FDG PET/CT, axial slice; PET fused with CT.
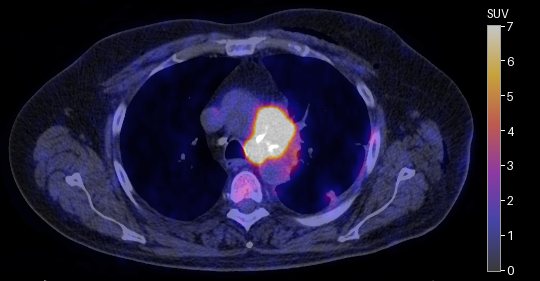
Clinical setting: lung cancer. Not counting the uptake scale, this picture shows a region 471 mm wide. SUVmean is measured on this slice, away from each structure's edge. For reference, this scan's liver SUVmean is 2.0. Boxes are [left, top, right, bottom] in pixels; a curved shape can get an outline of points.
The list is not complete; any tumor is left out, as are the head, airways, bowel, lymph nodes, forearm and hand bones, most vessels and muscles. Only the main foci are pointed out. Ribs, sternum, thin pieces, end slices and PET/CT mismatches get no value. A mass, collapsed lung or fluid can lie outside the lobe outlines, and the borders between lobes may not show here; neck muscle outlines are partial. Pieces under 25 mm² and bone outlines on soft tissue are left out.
Chest.
The left lower lobe is at [277, 180, 333, 212], SUVmean 0.7, well below the liver. The left upper lobe is at [264, 56, 370, 196], SUVmean 0.5, well below the liver. Right upper lobe, [121, 59, 236, 218], SUVmean 0.4, well below the liver. Aorta, [223, 91, 291, 184], SUVmean 1.3 outside the focus, below the liver. Left deep back muscles [254, 220, 291, 246]: SUVmean 0.6. Right deep back muscles, [204, 222, 242, 247], SUVmean 0.7. Left scapula: outline 402,168 413,170 414,173 398,184 393,199 360,225 357,237 340,239 391,199. The right scapula is at outline 75,173 79,174 96,210 119,220 120,224 141,235 144,241 122,237 122,229 118,224 97,213 84,190 66,181 68,176. The sternum is at [225, 38, 257, 55]. The vertebrae (parts of two levels) are at [231, 171, 260, 203] and [227, 208, 268, 229] and [247, 242, 251, 247], SUVmean 2.4. Right ribs: [149, 54, 182, 76] and [112, 105, 125, 135] and [115, 162, 137, 206]. The left ribs are at [301, 47, 333, 64] and [357, 83, 373, 106] and [366, 133, 379, 173] and outline 349,200 351,200 350,203 339,215 323,223 303,224 286,216 310,219 322,216 342,207.
An area of increased uptake lies at the edge of the aorta, covering [242, 104, 299, 167]; peak above SUV 7, the top of the scale.